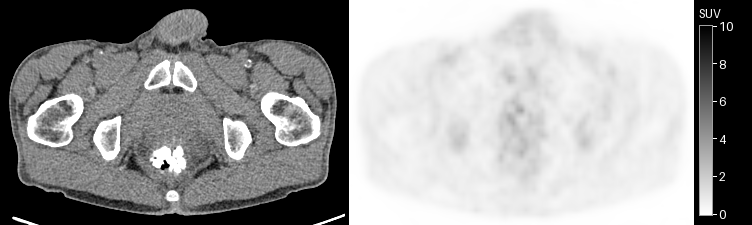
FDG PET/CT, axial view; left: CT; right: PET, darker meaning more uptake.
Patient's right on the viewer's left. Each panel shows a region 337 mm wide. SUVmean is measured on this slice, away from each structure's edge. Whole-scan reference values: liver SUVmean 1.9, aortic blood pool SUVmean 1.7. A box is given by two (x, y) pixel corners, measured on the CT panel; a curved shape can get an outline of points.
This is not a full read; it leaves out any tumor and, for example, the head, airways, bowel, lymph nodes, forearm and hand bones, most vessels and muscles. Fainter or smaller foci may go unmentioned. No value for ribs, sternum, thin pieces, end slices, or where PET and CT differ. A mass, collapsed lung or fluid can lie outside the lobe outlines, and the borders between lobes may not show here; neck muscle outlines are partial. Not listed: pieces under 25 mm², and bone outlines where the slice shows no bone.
Pelvic level.
Structures:
Left gluteus maximus: (187, 151)-(318, 202); mean SUV 0.7
Right gluteus maximus: (27, 148)-(158, 204); mean SUV 0.7
Left iliopsoas muscle: (253, 63)-(283, 87); mean SUV 1.2
Right iliopsoas muscle: (64, 63)-(91, 88); mean SUV 1.0
Left ischium: (223, 117)-(250, 159); mean SUV 1.6
Left body of the pubic bone: (173, 61)-(196, 92); mean SUV 1.8
Right ischium: (93, 117)-(119, 159); mean SUV 1.7
Right pelvic bone: (145, 61)-(170, 90); mean SUV 1.7
Coccyx or lowest sacrum: (166, 191)-(178, 199)
Left femur: (261, 92)-(320, 145); mean SUV 0.7
Right femur: (27, 94)-(83, 146); mean SUV 0.6